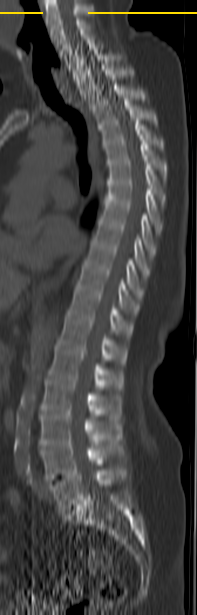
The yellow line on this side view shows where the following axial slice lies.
The slice is at C2.
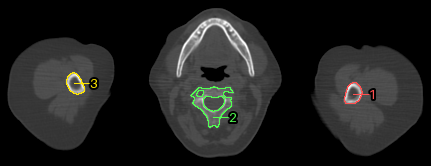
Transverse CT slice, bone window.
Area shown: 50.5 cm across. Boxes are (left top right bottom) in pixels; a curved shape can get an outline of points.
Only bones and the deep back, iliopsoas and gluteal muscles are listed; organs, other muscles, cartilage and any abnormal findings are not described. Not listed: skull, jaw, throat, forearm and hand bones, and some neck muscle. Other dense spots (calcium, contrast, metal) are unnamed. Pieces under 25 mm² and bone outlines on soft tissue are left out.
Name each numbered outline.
1: left humerus
2: C2 vertebra
3: right humerus